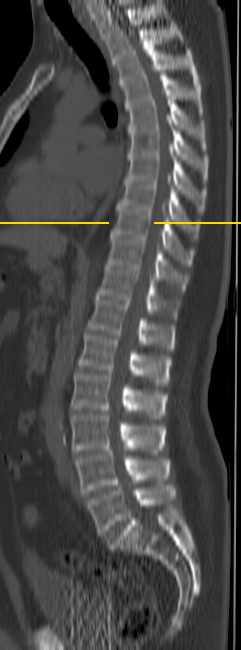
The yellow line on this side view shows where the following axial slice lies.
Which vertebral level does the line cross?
Level: T9.
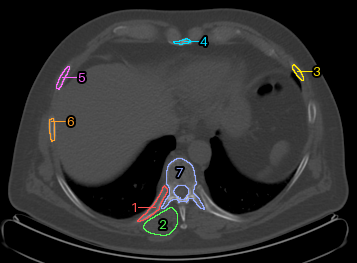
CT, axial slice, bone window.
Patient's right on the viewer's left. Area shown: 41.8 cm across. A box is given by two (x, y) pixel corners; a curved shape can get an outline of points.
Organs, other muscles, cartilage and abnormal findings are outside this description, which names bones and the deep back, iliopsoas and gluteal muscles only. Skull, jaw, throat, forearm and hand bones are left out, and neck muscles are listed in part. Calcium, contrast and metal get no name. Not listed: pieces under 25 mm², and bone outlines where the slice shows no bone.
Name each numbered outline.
1: right rib 9
2: right paraspinal muscles
3: left rib 6
4: sternum
5: right rib 6
6: right rib 7
7: T9
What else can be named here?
Part of T8: (179, 205)-(185, 219)
Left rib 5: (270, 50)-(274, 54)
Left rib 7: (308, 102)-(315, 123)
Left rib 8: (288, 155)-(308, 189)
Left rib 9: outline (198, 185) (218, 208) (237, 217) (238, 220) (231, 220) (209, 211) (197, 192)
Right rib 8: (58, 177)-(92, 216)
Left paraspinal muscles: (187, 206)-(222, 232)